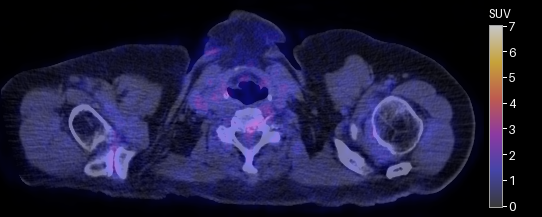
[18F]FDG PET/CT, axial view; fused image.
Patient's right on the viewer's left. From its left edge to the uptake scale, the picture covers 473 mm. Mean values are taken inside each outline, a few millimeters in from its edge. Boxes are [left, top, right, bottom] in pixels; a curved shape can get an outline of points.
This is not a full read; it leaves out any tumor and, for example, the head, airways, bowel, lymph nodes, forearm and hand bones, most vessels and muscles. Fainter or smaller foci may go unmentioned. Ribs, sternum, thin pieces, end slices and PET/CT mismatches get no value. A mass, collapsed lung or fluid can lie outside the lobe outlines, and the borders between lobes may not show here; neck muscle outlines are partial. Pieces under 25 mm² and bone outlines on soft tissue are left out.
Level of the middle cervical spine.
Left deep back muscles (part) [257, 147, 285, 174]: SUVmean about 0.8. Right deep back muscles (part), [208, 146, 237, 173], SUVmean about 0.9. The left clavicle is at [335, 139, 368, 173], SUVmean about 0.9. The right clavicle is at [114, 148, 134, 177], SUVmean about 1.2. Left humerus, [371, 96, 422, 156], SUVmean about 0.7. Right humerus, [69, 104, 111, 150], SUVmean about 0.7. Left scapula [387, 162, 410, 177] and [350, 125, 356, 138]: SUVmean about 0.6. Right scapula, [85, 145, 115, 175], SUVmean about 1.1. Cervical vertebrae (parts of three levels), [235, 109, 257, 116] and outline 258,115 268,117 265,123 269,127 272,124 279,126 269,128 267,132 269,137 279,139 266,142 257,149 251,158 256,171 251,173 243,170 246,162 243,152 234,143 221,140 217,129 218,126 230,127 234,117 245,121 and [268, 132, 279, 137], SUVmean about 1.7.